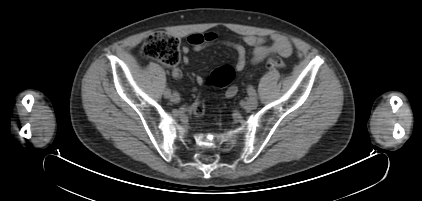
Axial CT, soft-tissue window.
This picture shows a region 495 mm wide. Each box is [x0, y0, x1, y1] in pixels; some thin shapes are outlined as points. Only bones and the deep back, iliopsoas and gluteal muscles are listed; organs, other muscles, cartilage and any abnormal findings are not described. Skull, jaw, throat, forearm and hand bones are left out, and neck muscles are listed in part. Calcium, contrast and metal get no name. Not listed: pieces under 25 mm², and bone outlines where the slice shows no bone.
Pelvic level.
[{"structure": "left ilium", "location": "outline 317,56 322,63 304,101 281,119 258,154 246,162 244,160 248,151 252,118 284,95"}, {"structure": "right ilium", "location": "outline 108,53 125,65 136,85 165,113 169,153 165,158 152,142 139,114 118,93"}, {"structure": "sacrum", "location": "[167, 117, 252, 177]"}, {"structure": "left deep back muscles", "location": "[216, 169, 230, 176]"}, {"structure": "right deep back muscles", "location": "[179, 166, 200, 176]"}, {"structure": "left gluteus maximus", "location": "outline 309,133 318,134 318,139 301,155 281,160 254,173 244,173 246,167 278,143"}, {"structure": "right gluteus maximus", "location": "outline 100,127 111,128 135,139 165,161 174,170 174,174 160,171 127,154 113,144 101,132"}, {"structure": "left gluteus medius", "location": "outline 330,77 336,80 340,91 339,107 333,120 327,125 294,132 274,140 279,130 322,95"}, {"structure": "right gluteus medius", "location": "outline 94,67 104,96 144,131 144,138 120,128 99,126 91,120 84,105 83,81 86,73"}, {"structure": "left gluteus minimus", "location": "outline 320,67 327,69 329,77 318,98 301,113 284,120 287,114 305,100"}, {"structure": "right gluteus minimus", "location": "outline 102,60 107,64 113,86 135,112 136,118 120,109 105,92 98,73 98,65"}, {"structure": "left iliopsoas", "location": "outline 306,57 310,58 309,63 282,94 268,102 261,98 258,84 267,72 276,71 284,80"}, {"structure": "right iliopsoas", "location": "[117, 51, 165, 98]"}]